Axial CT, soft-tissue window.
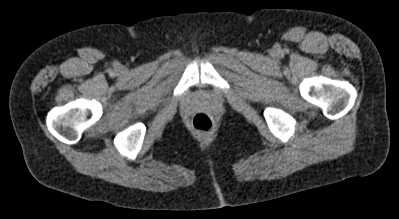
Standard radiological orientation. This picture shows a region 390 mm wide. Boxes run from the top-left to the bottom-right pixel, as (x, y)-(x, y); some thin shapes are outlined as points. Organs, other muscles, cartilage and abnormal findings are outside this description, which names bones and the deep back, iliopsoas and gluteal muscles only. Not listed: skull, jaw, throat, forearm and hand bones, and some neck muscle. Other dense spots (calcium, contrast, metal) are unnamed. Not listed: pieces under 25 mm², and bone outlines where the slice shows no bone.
Pelvic level.
Anatomy:
Left ischium: (263, 107)-(295, 141)
Left pubic bone: (200, 61)-(228, 90)
Right ischium: (114, 122)-(145, 158)
Right pubic bone: (174, 61)-(198, 97)
Left femur: (299, 76)-(355, 119)
Right femur: (47, 98)-(102, 144)
Left gluteus maximus: (237, 121)-(353, 181)
Right gluteus maximus: (63, 148)-(192, 189)
Left iliopsoas: (290, 54)-(315, 73)
Right iliopsoas: (82, 74)-(107, 97)